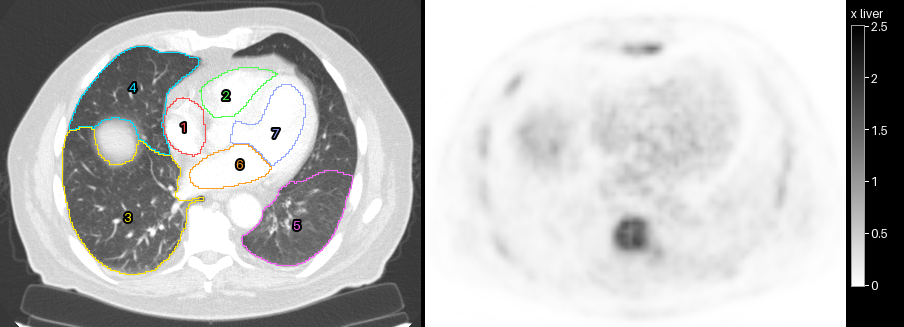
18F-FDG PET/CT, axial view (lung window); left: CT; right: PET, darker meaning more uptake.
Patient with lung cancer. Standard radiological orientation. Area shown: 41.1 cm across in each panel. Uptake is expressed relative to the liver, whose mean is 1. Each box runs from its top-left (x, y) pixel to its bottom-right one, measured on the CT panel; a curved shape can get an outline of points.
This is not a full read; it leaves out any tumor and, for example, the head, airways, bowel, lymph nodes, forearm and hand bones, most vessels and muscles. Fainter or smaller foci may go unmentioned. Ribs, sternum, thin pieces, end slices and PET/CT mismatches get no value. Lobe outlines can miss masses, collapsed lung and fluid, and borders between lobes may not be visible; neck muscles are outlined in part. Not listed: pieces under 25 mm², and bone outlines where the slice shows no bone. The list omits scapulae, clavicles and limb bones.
Chest.
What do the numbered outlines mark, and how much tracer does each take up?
1: right atrium, mean uptake 0.4 times the liver's
2: right ventricle, mean uptake 0.3 times the liver's
3: right lower lobe, mean uptake 0.1 times the liver's
4: right middle lobe, mean uptake 0.1 times the liver's
5: left lower lobe, mean uptake 0.2 times the liver's
6: left atrium, mean uptake 0.5 times the liver's
7: left ventricle, mean uptake 0.4 times the liver's
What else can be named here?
Left upper lobe: outline (278, 32) (305, 44) (342, 92) (357, 140) (354, 174) (324, 169) (302, 180) (290, 180) (303, 165) (318, 131) (318, 103) (313, 89) (292, 63) (277, 54) (233, 56) (238, 50); mean uptake 0.1 times the liver's
Myocardium: outline (276, 75) (303, 78) (311, 86) (317, 103) (317, 123) (305, 154) (292, 168) (281, 173) (272, 171) (272, 166) (293, 148) (306, 117) (301, 92) (291, 83) (281, 83) (272, 90) (257, 122) (235, 119) (253, 95); mean uptake 0.3 times the liver's
Aorta: (229, 194) to (260, 226) and (209, 124) to (228, 143); mean uptake 0.4 times the liver's
Left deep back muscles: (216, 269) to (268, 288); mean uptake 0.2 times the liver's
Right deep back muscles: (158, 269) to (203, 291); mean uptake 0.2 times the liver's
Sternum: (191, 33) to (236, 49)
Vertebrae (parts of three levels): (189, 206) to (229, 251) and (219, 257) to (229, 260) and (189, 260) to (231, 279) and (206, 283) to (211, 291); mean uptake 1.3 times the liver's
Right ribs: (82, 55) to (108, 86) and (55, 117) to (64, 154) and (53, 175) to (64, 213) and outline (70, 237) (77, 240) (91, 257) (98, 271) (112, 282) (99, 276) (79, 259) (70, 243) and (161, 244) to (190, 274)
Left ribs: (323, 60) to (345, 89) and (356, 118) to (366, 153) and (350, 174) to (362, 208) and outline (338, 234) (340, 234) (340, 243) (331, 256) (312, 273) (298, 276) (315, 262) (316, 257) and (230, 245) to (251, 267)